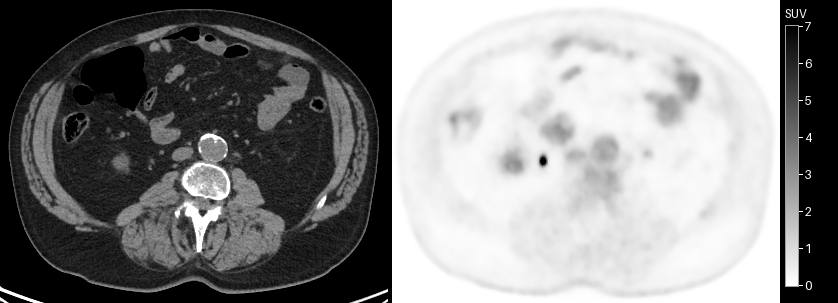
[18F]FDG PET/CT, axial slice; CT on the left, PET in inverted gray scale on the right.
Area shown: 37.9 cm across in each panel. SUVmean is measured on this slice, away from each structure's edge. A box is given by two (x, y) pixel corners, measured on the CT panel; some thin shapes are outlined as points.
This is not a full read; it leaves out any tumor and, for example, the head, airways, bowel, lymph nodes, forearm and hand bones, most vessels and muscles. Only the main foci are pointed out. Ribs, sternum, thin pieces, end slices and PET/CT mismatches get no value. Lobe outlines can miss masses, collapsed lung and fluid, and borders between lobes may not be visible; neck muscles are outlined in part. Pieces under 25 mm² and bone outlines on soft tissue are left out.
The slice passes through the abdomen.
| Structure | Location | Uptake |
|---|---|---|
| right kidney | (111, 153)-(129, 169) | - |
| aorta | (197, 133)-(227, 160) | SUVmean 2.1 |
| inferior vena cava | (173, 147)-(192, 160) | - |
| left deep back muscles | (207, 221)-(275, 269) | SUVmean 0.7 |
| right deep back muscles | (125, 215)-(192, 265) | SUVmean 0.6 |
| left psoas | (231, 170)-(260, 211) | SUVmean 0.5 |
| right psoas | (144, 173)-(175, 204) | SUVmean 0.4 |
| vertebrae (parts of two levels) | (182, 163)-(229, 199) and outline (188, 205) (193, 207) (201, 218) (218, 209) (217, 218) (206, 225) (199, 251) (196, 249) (193, 220) (185, 214) and (175, 208)-(179, 215) | SUVmean 1.7 |
| left rib | (318, 197)-(325, 207) | - |
There is also increased uptake at (148, 156)-(154, 165) (peak above SUV 7, the top of the scale).